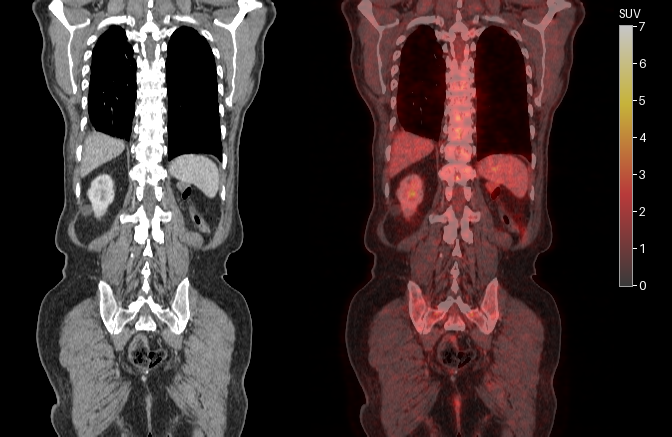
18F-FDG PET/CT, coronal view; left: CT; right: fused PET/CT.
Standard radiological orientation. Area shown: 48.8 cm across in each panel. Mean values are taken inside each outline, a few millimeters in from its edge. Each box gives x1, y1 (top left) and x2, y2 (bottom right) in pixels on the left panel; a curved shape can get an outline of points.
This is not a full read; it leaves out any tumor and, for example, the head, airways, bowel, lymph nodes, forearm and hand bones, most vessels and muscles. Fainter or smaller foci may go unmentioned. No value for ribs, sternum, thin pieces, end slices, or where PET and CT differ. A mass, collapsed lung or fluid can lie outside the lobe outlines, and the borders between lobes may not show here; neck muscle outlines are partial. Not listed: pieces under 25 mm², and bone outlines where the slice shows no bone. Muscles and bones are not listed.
The plane lies in the back part of the trunk.
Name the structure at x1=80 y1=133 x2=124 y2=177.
Liver, mean SUV 2.0.
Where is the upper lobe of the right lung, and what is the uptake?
At x1=90 y1=24 x2=132 y2=72; mean SUV 0.5.
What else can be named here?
Right kidney: x1=86 y1=174 x2=114 y2=218; mean SUV 2.4
Spleen: x1=170 y1=154 x2=218 y2=196; mean SUV 2.1
Upper lobe of the left lung: x1=166 y1=26 x2=215 y2=78; mean SUV 0.5
Lower lobe of the left lung: x1=166 y1=64 x2=221 y2=160; mean SUV 0.5
Lower lobe of the right lung: x1=87 y1=60 x2=135 y2=140; mean SUV 0.6